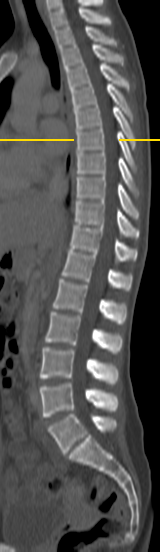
Sagittal CT along the spine; the yellow line, broken over the vertebra, marks the level of the next picture.
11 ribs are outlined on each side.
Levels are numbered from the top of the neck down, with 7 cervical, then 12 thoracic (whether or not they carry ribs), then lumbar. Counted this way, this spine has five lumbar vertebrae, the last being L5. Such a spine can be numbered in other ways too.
The line crosses the T7 vertebral body.
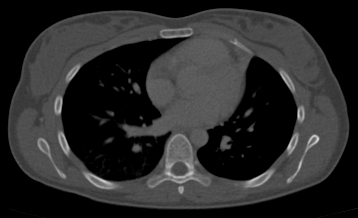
CT, axial slice, bone window.
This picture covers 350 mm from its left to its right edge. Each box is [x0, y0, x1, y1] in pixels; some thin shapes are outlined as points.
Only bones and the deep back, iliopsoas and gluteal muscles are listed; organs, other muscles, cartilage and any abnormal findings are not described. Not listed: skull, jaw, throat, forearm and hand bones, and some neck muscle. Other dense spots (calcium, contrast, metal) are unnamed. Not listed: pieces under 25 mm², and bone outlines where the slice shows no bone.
| Structure | Location |
|---|---|
| part of T6 | [178, 186, 183, 193] |
| T7 vertebra | outline 175,135 189,141 192,165 196,172 209,178 209,184 201,184 195,179 184,182 165,179 158,184 147,182 165,170 168,141 |
| left 3rd rib | [231, 38, 249, 51] |
| left 4th rib | [279, 71, 294, 93] |
| left 5th rib | [298, 106, 303, 122] |
| left 6th rib | [287, 134, 297, 154] |
| left 7th rib | [242, 169, 272, 187] |
| right 4th rib | [65, 64, 80, 82] |
| right 5th rib | [54, 97, 61, 114] |
| right 6th rib | [58, 132, 69, 156] |
| right 7th rib | [84, 172, 118, 188] |
| sternum | [160, 28, 193, 37] |
| left scapula | [287, 134, 318, 182] |
| right scapula | [37, 138, 64, 177] |
| left deep back muscles | [185, 183, 218, 199] |
| right deep back muscles | [139, 181, 177, 199] |